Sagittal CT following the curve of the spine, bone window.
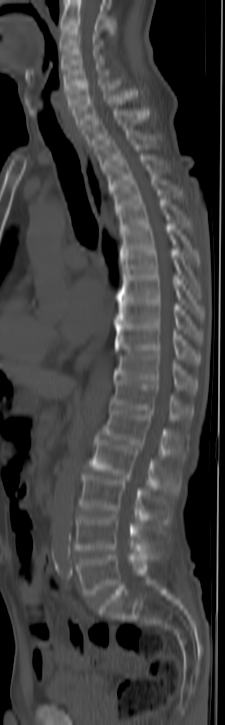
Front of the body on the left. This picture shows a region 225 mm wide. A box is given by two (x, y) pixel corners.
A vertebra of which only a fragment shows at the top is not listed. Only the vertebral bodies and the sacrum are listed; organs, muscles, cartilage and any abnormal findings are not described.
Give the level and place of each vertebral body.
Vertebral levels from the top down:
C2: (60, 0)-(81, 29) (cut by the top edge)
C3: (60, 30)-(80, 49)
C4: (61, 50)-(81, 69)
C5: (64, 70)-(86, 89)
C6: (67, 85)-(89, 104)
C7: (75, 105)-(95, 124)
T1: (85, 120)-(107, 144)
T2: (95, 140)-(120, 164)
T3: (108, 160)-(130, 184)
T4: (114, 184)-(138, 209)
T5: (118, 205)-(147, 229)
T6: (123, 228)-(154, 249)
T7: (125, 253)-(157, 274)
T8: (123, 275)-(160, 299)
T9: (123, 300)-(160, 324)
T10: (121, 325)-(160, 349)
T11: (120, 355)-(158, 379)
T12: (116, 385)-(155, 409)
L1: (109, 410)-(149, 444)
L2: (93, 440)-(135, 475)
L3: (81, 475)-(124, 509)
L4: (76, 515)-(117, 549)
L5: (77, 555)-(120, 594)
Sacrum and coccyx: (98, 580)-(201, 714)